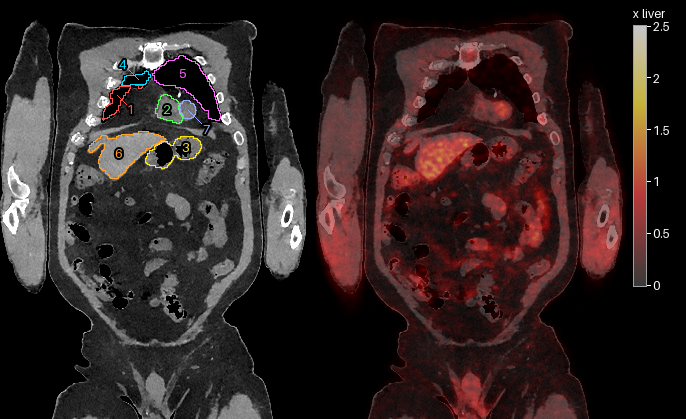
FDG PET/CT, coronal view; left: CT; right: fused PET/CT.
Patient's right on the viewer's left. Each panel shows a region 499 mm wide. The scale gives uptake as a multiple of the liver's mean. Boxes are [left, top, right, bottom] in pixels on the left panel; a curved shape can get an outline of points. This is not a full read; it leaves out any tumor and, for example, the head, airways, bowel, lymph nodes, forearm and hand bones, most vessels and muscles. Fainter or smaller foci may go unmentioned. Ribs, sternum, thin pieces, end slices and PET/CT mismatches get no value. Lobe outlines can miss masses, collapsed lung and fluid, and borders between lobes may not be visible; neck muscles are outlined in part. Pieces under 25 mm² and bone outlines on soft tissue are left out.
The plane lies in the front part of the trunk.
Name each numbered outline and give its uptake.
1: middle lobe of the right lung
2: right ventricle, about 0.5 x liver
3: stomach with its contents, about 0.4 x liver
4: upper lobe of the right lung
5: upper lobe of the left lung, about 0.1 x liver
6: liver, mean uptake on this slice 0.9 times the whole liver's mean
7: heart muscle
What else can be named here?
Right humerus: [7, 166, 29, 197]; about 0.3 x liver
Sternum: [141, 43, 164, 69]
Right ribs: [97, 96, 107, 107] and [85, 114, 93, 124] and [71, 135, 75, 140]
Left ribs: [196, 56, 205, 64] and [207, 74, 213, 83] and [216, 93, 222, 102] and [221, 114, 229, 124] and [235, 131, 243, 144]